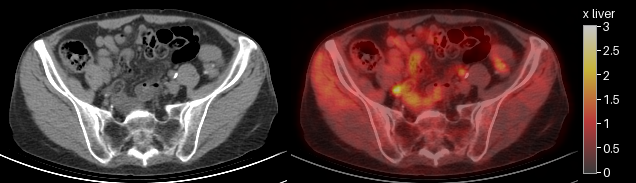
[18F]FDG PET/CT, axial view; CT on the left, PET fused with CT on the right.
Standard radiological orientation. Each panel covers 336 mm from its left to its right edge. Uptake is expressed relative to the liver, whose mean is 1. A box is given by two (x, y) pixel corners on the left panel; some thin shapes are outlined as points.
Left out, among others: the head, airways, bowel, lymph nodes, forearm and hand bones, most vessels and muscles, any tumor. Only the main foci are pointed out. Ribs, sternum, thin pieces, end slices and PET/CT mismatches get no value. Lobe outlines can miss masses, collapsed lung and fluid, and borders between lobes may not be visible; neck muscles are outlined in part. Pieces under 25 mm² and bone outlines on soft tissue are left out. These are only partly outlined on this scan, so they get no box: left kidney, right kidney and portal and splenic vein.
The slice passes through the pelvis.
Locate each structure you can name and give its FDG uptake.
| Structure | Location | Uptake |
|---|---|---|
| left iliac artery | (169, 71)-(176, 77) | - |
| right iliac artery | (98, 62)-(106, 69) | - |
| left iliac vein | (167, 81)-(179, 93) | - |
| right iliac vein | (105, 74)-(109, 81) | - |
| left deep back muscles | (152, 158)-(166, 163) | - |
| right deep back muscles | (115, 154)-(138, 164) | - |
| left gluteus maximus | outline (234, 120) (237, 121) (234, 128) (223, 141) (206, 152) (199, 153) (199, 148) (206, 140) | mean uptake 0.5 times the liver's |
| right gluteus maximus | outline (35, 117) (82, 146) (90, 159) (80, 156) (45, 134) (36, 124) | mean uptake 0.5 times the liver's |
| left gluteus medius | outline (256, 63) (261, 68) (262, 78) (252, 99) (206, 137) (201, 137) (203, 124) (213, 104) (239, 86) | mean uptake 0.7 times the liver's |
| right gluteus medius | outline (24, 67) (28, 68) (51, 96) (71, 112) (82, 134) (80, 140) (72, 138) (38, 116) (28, 106) (21, 83) | mean uptake 0.9 times the liver's |
| right gluteus minimus | outline (34, 54) (37, 56) (45, 76) (67, 102) (49, 91) (36, 76) (32, 64) | - |
| left iliopsoas | (178, 65)-(229, 98) | mean uptake 0.5 times the liver's |
| right iliopsoas | (56, 64)-(106, 101) | mean uptake 0.8 times the liver's |
| left ilium | outline (242, 36) (251, 40) (255, 48) (249, 52) (239, 77) (209, 103) (195, 150) (183, 161) (176, 153) (185, 130) (183, 120) (188, 104) (212, 93) (228, 77) (238, 56) (239, 38) | mean uptake 0.7 times the liver's |
| right ilium | outline (38, 40) (43, 42) (65, 86) (80, 100) (96, 109) (98, 134) (106, 151) (111, 155) (107, 162) (99, 161) (90, 152) (73, 103) (50, 82) (42, 59) (34, 47) | mean uptake 0.7 times the liver's |
| sacrum | (96, 104)-(187, 164) | mean uptake 0.6 times the liver's |
There is increased uptake at (102, 86)-(109, 92) (peak uptake 2.7 times the liver's mean).